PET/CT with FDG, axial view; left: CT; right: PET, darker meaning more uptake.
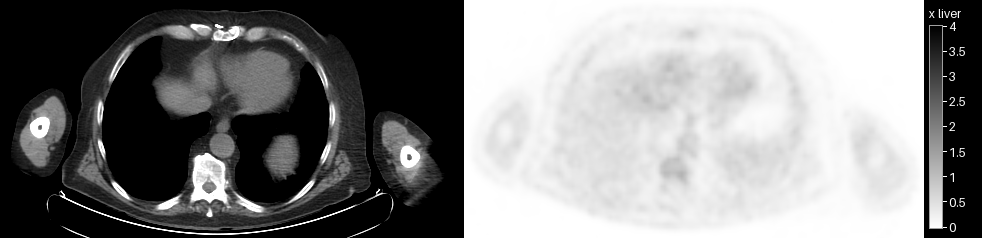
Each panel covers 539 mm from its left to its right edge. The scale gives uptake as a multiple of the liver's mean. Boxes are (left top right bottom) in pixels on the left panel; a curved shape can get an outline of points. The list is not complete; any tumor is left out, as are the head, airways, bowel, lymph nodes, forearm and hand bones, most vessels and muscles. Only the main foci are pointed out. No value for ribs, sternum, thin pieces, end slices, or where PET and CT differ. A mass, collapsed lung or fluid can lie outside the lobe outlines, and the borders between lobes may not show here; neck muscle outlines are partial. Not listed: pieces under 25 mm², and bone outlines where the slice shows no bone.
Lower chest and upper abdomen.
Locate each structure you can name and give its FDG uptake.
[{"structure": "liver", "location": "(159 83 196 109) and (199 71 209 84)"}, {"structure": "left lower lobe", "location": "(232 107 328 202)", "uptake": "mean uptake 0.3 times the liver's"}, {"structure": "right lower lobe", "location": "(103 85 209 200)", "uptake": "mean uptake 0.5 times the liver's"}, {"structure": "right middle lobe", "location": "(105 37 159 105)", "uptake": "mean uptake 0.3 times the liver's"}, {"structure": "left upper lobe", "location": "(292 64 327 111)", "uptake": "mean uptake 0.2 times the liver's"}, {"structure": "spleen", "location": "(268 142 295 173)"}, {"structure": "myocardium", "location": "(242 65 291 110)"}, {"structure": "right ventricle", "location": "(219 51 281 88)", "uptake": "mean uptake 0.5 times the liver's"}, {"structure": "aorta", "location": "(209 133 235 157)", "uptake": "mean uptake 0.7 times the liver's"}, {"structure": "inferior vena cava", "location": "(177 96 210 114)", "uptake": "mean uptake 0.8 times the liver's"}, {"structure": "left deep back muscles", "location": "(213 203 249 217)", "uptake": "mean uptake 0.2 times the liver's"}, {"structure": "right deep back muscles", "location": "(172 203 205 215)"}, {"structure": "left humerus", "location": "(401 146 419 167)", "uptake": "mean uptake 0.3 times the liver's"}, {"structure": "right humerus", "location": "(30 117 49 137)", "uptake": "mean uptake 0.2 times the liver's"}, {"structure": "sternum", "location": "(214 31 229 39)"}, {"structure": "vertebrae (parts of two levels)", "location": "(190 153 228 206) and (207 210 211 216)", "uptake": "mean uptake 0.9 times the liver's"}, {"structure": "right ribs", "location": "(109 50 126 81) and (98 102 102 124) and (98 140 104 158) and (112 182 129 199) and (156 197 178 208)"}, {"structure": "left ribs", "location": "(318 66 327 88) and (329 104 334 125) and (321 144 329 163) and (287 180 313 203) and (238 197 264 211)"}]